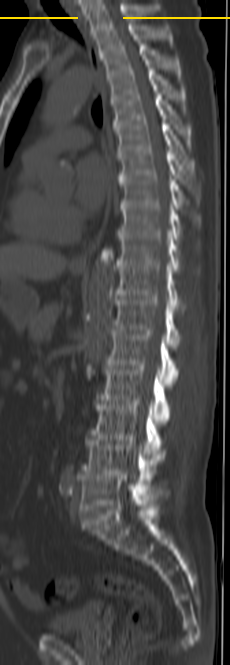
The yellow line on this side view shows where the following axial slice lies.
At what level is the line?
The line runs through the body of T1.
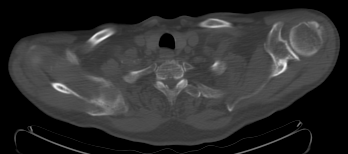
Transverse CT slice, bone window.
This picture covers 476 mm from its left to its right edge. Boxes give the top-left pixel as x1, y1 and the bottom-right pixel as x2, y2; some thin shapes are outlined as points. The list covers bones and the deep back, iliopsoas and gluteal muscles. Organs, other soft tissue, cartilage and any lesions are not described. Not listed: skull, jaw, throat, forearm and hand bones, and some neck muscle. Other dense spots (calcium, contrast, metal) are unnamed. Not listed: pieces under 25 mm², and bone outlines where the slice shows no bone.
T1: x1=154 y1=61 x2=185 y2=104. The part of T2 is at x1=179 y1=79 x2=199 y2=96. Left rib 1 at x1=210 y1=60 x2=225 y2=74 and x1=183 y1=63 x2=191 y2=69. The left rib 2 is at x1=198 y1=85 x2=221 y2=97. The right rib 1 is at x1=123 y1=68 x2=150 y2=82. Left clavicle: x1=201 y1=19 x2=230 y2=27. The right clavicle is at x1=88 y1=29 x2=113 y2=47. Left humerus at x1=288 y1=21 x2=322 y2=56. Left scapula at outline 279,22 284,26 284,34 291,48 299,56 298,61 276,76 256,97 245,99 230,110 228,106 240,97 254,92 267,79 271,61 265,43 271,29. Right scapula: outline 34,45 56,56 62,55 65,50 71,51 78,58 78,63 65,66 62,70 63,77 75,88 90,96 99,93 99,82 109,82 119,91 123,103 119,104 112,113 91,114 80,100 56,90 43,80 35,68 26,63 26,54. Left paraspinal muscles at x1=177 y1=94 x2=199 y2=116. Right paraspinal muscles: x1=142 y1=90 x2=166 y2=115.